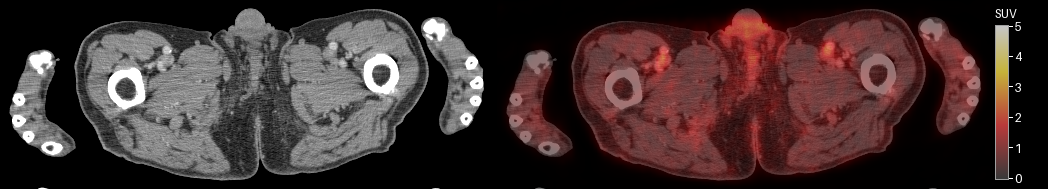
18F-FDG PET/CT, axial slice; left: CT; right: fused PET/CT.
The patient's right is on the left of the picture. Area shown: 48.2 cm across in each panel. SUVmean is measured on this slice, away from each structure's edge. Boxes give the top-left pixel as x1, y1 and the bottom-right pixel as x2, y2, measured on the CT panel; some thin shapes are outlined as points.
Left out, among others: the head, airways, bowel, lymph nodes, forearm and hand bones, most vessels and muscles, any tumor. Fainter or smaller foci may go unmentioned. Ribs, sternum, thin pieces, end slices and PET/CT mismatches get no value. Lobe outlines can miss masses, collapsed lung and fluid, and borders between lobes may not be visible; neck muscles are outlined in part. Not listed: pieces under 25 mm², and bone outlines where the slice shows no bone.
Level of the upper thighs, below the pelvic bones.
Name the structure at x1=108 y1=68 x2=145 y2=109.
Right femur, mean SUV 0.6.
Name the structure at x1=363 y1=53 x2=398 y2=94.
Left femur, mean SUV 0.6.
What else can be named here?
Right gluteus maximus: x1=120 y1=119 x2=224 y2=169; mean SUV 0.7
Left gluteus maximus: x1=296 y1=102 x2=385 y2=163; mean SUV 0.7